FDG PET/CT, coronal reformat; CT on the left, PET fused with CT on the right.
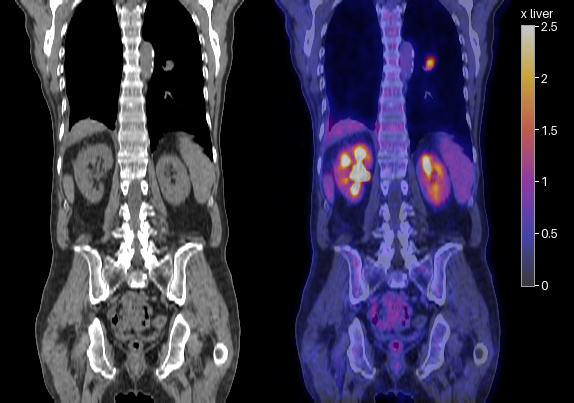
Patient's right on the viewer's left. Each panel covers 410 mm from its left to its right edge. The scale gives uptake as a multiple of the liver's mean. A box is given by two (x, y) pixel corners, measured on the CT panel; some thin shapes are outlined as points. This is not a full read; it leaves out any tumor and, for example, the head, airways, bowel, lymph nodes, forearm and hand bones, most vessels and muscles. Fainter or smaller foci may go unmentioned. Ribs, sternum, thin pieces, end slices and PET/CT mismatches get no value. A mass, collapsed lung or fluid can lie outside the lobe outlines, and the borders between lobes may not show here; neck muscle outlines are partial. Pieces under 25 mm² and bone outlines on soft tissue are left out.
The plane lies in the back part of the trunk.
[{"structure": "left kidney", "location": "(157, 156)-(190, 205)", "uptake": "mean uptake 1.4 times the liver's"}, {"structure": "right kidney", "location": "(74, 144)-(112, 202)", "uptake": "mean uptake 1.8 times the liver's"}, {"structure": "liver", "location": "(69, 119)-(103, 143) and (63, 175)-(74, 202)", "uptake": "mean uptake on this slice 0.8 times the whole liver's mean"}, {"structure": "left lower lobe", "location": "(142, 25)-(211, 158)", "uptake": "mean uptake 0.3 times the liver's"}, {"structure": "right lower lobe", "location": "(65, 44)-(122, 127)", "uptake": "mean uptake 0.3 times the liver's"}, {"structure": "left upper lobe", "location": "(144, 0)-(199, 52)", "uptake": "mean uptake 0.2 times the liver's"}, {"structure": "right upper lobe", "location": "(65, 0)-(120, 52)", "uptake": "mean uptake 0.2 times the liver's"}, {"structure": "spleen", "location": "(178, 134)-(214, 202)", "uptake": "mean uptake 0.8 times the liver's"}, {"structure": "aorta", "location": "(140, 41)-(153, 80)", "uptake": "mean uptake 0.6 times the liver's"}, {"structure": "left gluteus maximus", "location": "(194, 366)-(218, 402) and (219, 316)-(227, 340)", "uptake": "mean uptake 0.3 times the liver's"}, {"structure": "right gluteus maximus", "location": "(44, 297)-(76, 402)", "uptake": "mean uptake 0.3 times the liver's"}, {"structure": "left gluteus medius", "location": "(188, 253)-(222, 340)", "uptake": "mean uptake 0.3 times the liver's"}, {"structure": "right gluteus medius", "location": "(59, 253)-(86, 324)", "uptake": "mean uptake 0.3 times the liver's"}, {"structure": "left psoas", "location": "outline (150, 169) (153, 169) (153, 177) (156, 181) (158, 196) (164, 209) (164, 215) (161, 215) (157, 203) (155, 202) (154, 194) (152, 193) (153, 181)"}, {"structure": "right psoas", "location": "(104, 169)-(117, 230)", "uptake": "mean uptake 0.3 times the liver's"}, {"structure": "left hip bone", "location": "(156, 316)-(189, 380)", "uptake": "mean uptake 0.5 times the liver's"}, {"structure": "left ilium", "location": "(169, 244)-(202, 305)", "uptake": "mean uptake 0.6 times the liver's"}, {"structure": "right hip bone", "location": "(87, 319)-(115, 377)", "uptake": "mean uptake 0.5 times the liver's"}, {"structure": "right ilium", "location": "(74, 247)-(105, 302)", "uptake": "mean uptake 0.6 times the liver's"}, {"structure": "sacrum", "location": "(102, 259)-(146, 296) and (146, 256)-(172, 296)", "uptake": "mean uptake 0.5 times the liver's"}, {"structure": "left femur", "location": "(214, 344)-(226, 365)", "uptake": "mean uptake 0.1 times the liver's"}, {"structure": "left scapula", "location": "outline (198, 0) (212, 0) (210, 24) (217, 34) (219, 50) (217, 74) (216, 59) (209, 36) (208, 12) (203, 5) (200, 5)"}, {"structure": "right scapula", "location": "outline (50, 0) (63, 0) (63, 2) (55, 9) (52, 46) (50, 47) (49, 55) (46, 55) (44, 49) (45, 34) (51, 27) (53, 18)"}, {"structure": "vertebrae (parts of 14 levels)", "location": "(121, 6)-(140, 24) and (121, 25)-(139, 40) and (123, 41)-(139, 52) and (125, 53)-(138, 68) and (124, 69)-(140, 83) and (121, 84)-(142, 99) and (119, 100)-(145, 118) and (118, 119)-(146, 136) and (118, 137)-(148, 155) and (118, 159)-(147, 177) and (121, 181)-(128, 193) and (140, 181)-(147, 193) and (119, 203)-(128, 218) and (140, 203)-(153, 218) and (113, 222)-(132, 249) and (138, 222)-(156, 249) and (115, 241)-(133, 258) and outline (150, 241) (153, 241) (153, 246) (156, 247) (157, 250) (161, 250) (161, 252) (151, 252) (148, 258) (144, 258) (140, 250) (145, 250) (146, 253) (148, 247) (150, 246)", "uptake": "mean uptake 0.7 times the liver's"}, {"structure": "right ribs", "location": "(72, 0)-(80, 8) and (116, 6)-(120, 11) and (61, 25)-(66, 36) and (59, 47)-(63, 58) and (57, 66)-(62, 74) and (60, 78)-(63, 90) and (61, 100)-(65, 115) and (60, 125)-(63, 140) and (57, 156)-(60, 171) and (64, 200)-(66, 208)"}, {"structure": "left ribs", "location": "(140, 3)-(145, 11) and (192, 12)-(198, 24) and (199, 34)-(204, 46) and (202, 53)-(207, 61) and (203, 66)-(207, 80) and (203, 87)-(207, 99) and (206, 112)-(210, 127) and (213, 147)-(216, 161) and (210, 197)-(213, 202)"}]
On PET there is increased uptake at (162, 156)-(172, 174), in or next to the left kidney (peak above 2.5 times the liver's mean, the top of the scale). Increased uptake in or close to the right kidney lies at (81, 153)-(90, 165) and (90, 147)-(109, 193); highest among them: peak above 2.5 times the liver's mean, the top of the scale.
A focus of increased uptake lies in the left lung field, in or next to the left lower lobe, at (166, 56)-(174, 68); peak uptake 2.3 times the liver's mean.